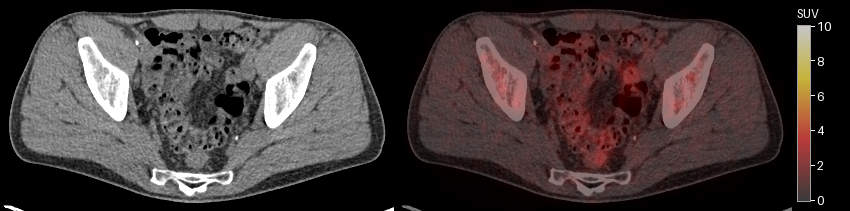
18F-FDG PET/CT, axial slice; CT on the left, PET fused with CT on the right.
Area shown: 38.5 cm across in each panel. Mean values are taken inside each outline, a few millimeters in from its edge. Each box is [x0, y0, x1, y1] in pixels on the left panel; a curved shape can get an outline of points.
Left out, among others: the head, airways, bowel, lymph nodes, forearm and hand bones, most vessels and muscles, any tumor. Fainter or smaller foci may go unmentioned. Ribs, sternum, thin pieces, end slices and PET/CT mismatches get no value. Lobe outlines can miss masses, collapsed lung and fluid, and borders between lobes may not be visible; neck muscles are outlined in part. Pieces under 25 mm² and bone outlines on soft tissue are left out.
The slice passes through the pelvis.
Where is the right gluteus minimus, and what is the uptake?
Outline 64,34 72,38 81,79 100,110 82,104 62,77 59,38; SUVmean 0.7.
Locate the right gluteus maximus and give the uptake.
Outline 28,105 51,122 95,132 126,146 140,157 149,179 139,184 121,171 93,159 33,147 25,138 24,131; SUVmean 0.5.
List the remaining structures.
Left external iliac artery: [248, 46, 257, 56]
Right ilium: [79, 37, 129, 121]; SUVmean 1.5
Right external iliac vein: [139, 45, 150, 62]
Left gluteus minimus: outline 325,46 330,48 326,87 306,114 293,119 310,90 319,52; SUVmean 0.7
Left external iliac vein: [241, 54, 255, 79]; SUVmean 1.0
Left gluteus medius: [288, 45, 361, 136]; SUVmean 0.7
Left iliopsoas: [256, 23, 312, 74]; SUVmean 0.7
Left ilium: [264, 43, 315, 127]; SUVmean 1.4
Right gluteus medius: [30, 38, 80, 121]; SUVmean 0.6
Sacrum: [151, 169, 232, 194]; SUVmean 0.6
Right iliopsoas: [77, 18, 135, 70]; SUVmean 0.6
Left gluteus maximus: outline 358,117 363,120 367,132 366,141 358,150 284,168 249,187 236,184 239,172 273,146 288,140 312,139; SUVmean 0.5
Right external iliac artery: [134, 35, 144, 47]